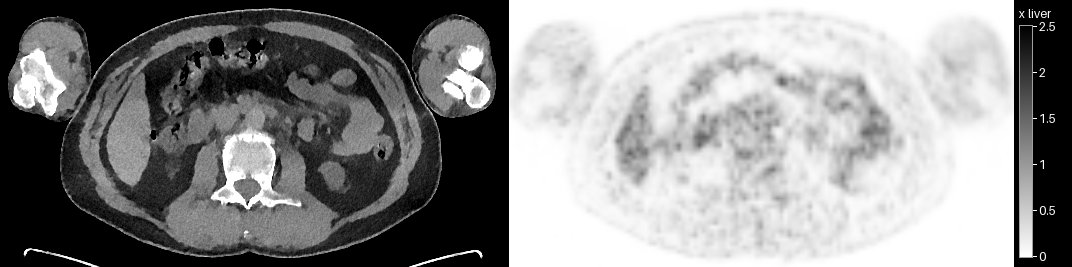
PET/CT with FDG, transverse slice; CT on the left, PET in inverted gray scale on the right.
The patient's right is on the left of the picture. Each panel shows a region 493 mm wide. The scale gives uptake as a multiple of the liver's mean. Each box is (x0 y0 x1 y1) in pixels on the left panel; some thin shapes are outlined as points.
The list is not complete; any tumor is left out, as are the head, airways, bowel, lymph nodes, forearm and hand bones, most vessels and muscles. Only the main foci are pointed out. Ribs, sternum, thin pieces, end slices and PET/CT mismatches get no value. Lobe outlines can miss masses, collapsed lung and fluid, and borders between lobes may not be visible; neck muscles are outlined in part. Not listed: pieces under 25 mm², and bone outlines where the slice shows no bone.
The slice passes through the abdomen.
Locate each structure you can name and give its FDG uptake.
Left kidney: (322 163 344 186). The liver is at (107 75 149 183), here 0.9 times the whole liver's mean. Aorta (245 112 264 128): about 0.8 x liver. The IVC is at (216 115 235 130), about 0.7 x liver. Left paraspinal muscles (255 206 328 245): about 0.3 x liver. The right paraspinal muscles are at (170 206 241 245), about 0.3 x liver. The left psoas muscle is at (278 149 303 192), about 0.2 x liver. Right psoas muscle, (195 146 218 188), about 0.2 x liver. The left humerus is at (445 83 464 97). The right humerus is at (21 48 64 113), about 0.2 x liver. Vertebra, (217 135 298 211), about 0.6 x liver.